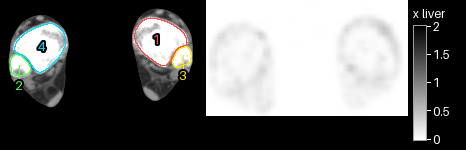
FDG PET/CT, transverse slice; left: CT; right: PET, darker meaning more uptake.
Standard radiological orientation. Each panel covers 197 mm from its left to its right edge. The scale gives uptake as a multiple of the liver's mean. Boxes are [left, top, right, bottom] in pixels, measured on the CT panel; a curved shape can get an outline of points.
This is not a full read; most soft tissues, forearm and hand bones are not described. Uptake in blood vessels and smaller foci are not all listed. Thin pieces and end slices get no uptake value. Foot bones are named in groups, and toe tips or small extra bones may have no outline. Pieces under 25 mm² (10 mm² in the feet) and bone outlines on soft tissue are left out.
Ankle or foot level.
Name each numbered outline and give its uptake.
1: left tibia, mean uptake 0.1 times the liver's
2: right fibula, mean uptake 0.1 times the liver's
3: left fibula, mean uptake 0.1 times the liver's
4: right tibia, mean uptake 0.1 times the liver's